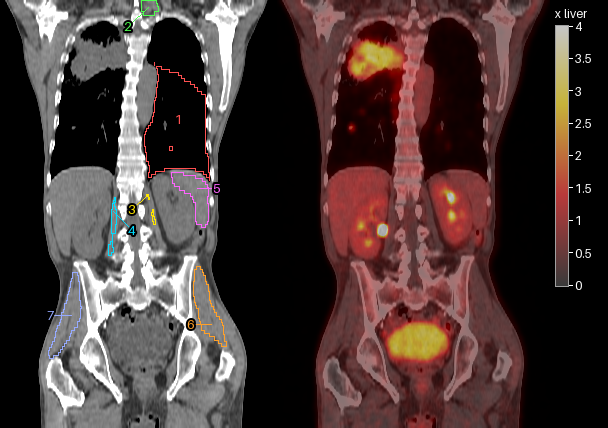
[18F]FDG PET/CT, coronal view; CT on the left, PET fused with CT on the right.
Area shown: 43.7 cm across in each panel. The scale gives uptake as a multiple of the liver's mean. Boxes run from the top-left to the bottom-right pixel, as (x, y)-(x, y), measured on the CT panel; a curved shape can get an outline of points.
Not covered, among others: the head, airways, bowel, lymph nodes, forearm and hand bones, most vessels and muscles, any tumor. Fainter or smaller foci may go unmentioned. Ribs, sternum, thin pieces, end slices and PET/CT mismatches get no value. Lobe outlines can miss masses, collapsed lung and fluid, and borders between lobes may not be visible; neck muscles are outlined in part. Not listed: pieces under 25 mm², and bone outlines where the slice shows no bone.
The plane lies in the back part of the trunk.
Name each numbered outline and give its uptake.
1: lower lobe of the left lung, about 0.2 x liver
2: left paraspinal muscles, about 0.5 x liver
3: left psoas muscle
4: right psoas muscle
5: spleen, about 0.8 x liver
6: left gluteus medius, about 0.4 x liver
7: right gluteus medius, about 0.4 x liver
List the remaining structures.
Bladder: (111, 328)-(167, 358); up to 3.1 x liver
Left kidney: (159, 181)-(192, 243); about 1.3 x liver
Right kidney: (72, 197)-(107, 258); about 1.4 x liver
Liver: (51, 169)-(110, 255); mean uptake on this slice 1.1 times the whole liver's mean
Lower lobe of the right lung: (51, 69)-(124, 177); about 0.3 x liver away from the focus
Upper lobe of the left lung: (148, 19)-(205, 93); about 0.2 x liver
Aorta: (138, 62)-(157, 130); about 0.9 x liver
Right paraspinal muscles: (115, 0)-(131, 18); about 0.5 x liver
Left gluteus maximus: (220, 312)-(240, 355) and (214, 416)-(220, 424); about 0.4 x liver
Right gluteus maximus: (47, 331)-(54, 346)
Left gluteus minimus: (200, 331)-(203, 336)
Right gluteus minimus: (81, 319)-(85, 330) and (78, 334)-(81, 343)
Left pelvic bone: (167, 256)-(200, 399); about 0.6 x liver
Right iliac bone, acetabulum and ischium: outline (78, 259) (81, 259) (82, 262) (87, 262) (92, 277) (96, 281) (101, 281) (98, 296) (104, 318) (99, 322) (96, 330) (107, 359) (110, 380) (121, 394) (120, 402) (117, 402) (110, 387) (106, 386) (98, 377) (95, 377) (80, 358) (81, 344) (88, 328) (83, 287) (80, 275) (74, 265) (74, 262) (77, 262); about 0.6 x liver
Sacrum: (100, 275)-(175, 315); about 0.7 x liver
Left femur: (216, 353)-(233, 380)
Right femur: (46, 359)-(83, 415); about 0.3 x liver
Left humerus: (226, 0)-(253, 15); about 0.2 x liver
Right humerus: (24, 0)-(46, 11); about 0.3 x liver
Left scapula: outline (220, 0) (224, 0) (227, 8) (234, 12) (235, 16) (238, 16) (230, 47) (228, 99) (222, 111) (220, 103) (223, 72) (219, 31) (216, 22) (209, 21) (206, 18) (206, 12) (212, 12) (214, 6); about 0.5 x liver
Right scapula: (37, 0)-(67, 40); about 0.6 x liver
Vertebrae (parts of 17 levels): (134, 0)-(137, 5) and (131, 9)-(141, 21) and (116, 16)-(134, 27) and (141, 16)-(156, 27) and (129, 37)-(147, 52) and (129, 50)-(145, 68) and (127, 66)-(140, 80) and (125, 78)-(137, 93) and (122, 94)-(134, 105) and (121, 106)-(137, 124) and (119, 122)-(140, 140) and (118, 141)-(144, 158) and (116, 162)-(145, 180) and (118, 181)-(142, 199) and (119, 206)-(126, 218) and (138, 206)-(144, 218) and (141, 225)-(151, 240) and (118, 228)-(127, 240) and (113, 244)-(133, 261) and (139, 244)-(161, 261) and (108, 259)-(132, 277) and (141, 259)-(167, 277); about 0.9 x liver
Right ribs: (104, 16)-(117, 24) and (77, 19)-(96, 30) and (125, 34)-(128, 40) and (66, 37)-(73, 46) and (61, 56)-(67, 61) and (57, 75)-(63, 83) and (55, 91)-(60, 105) and (54, 116)-(58, 130) and (49, 141)-(53, 152) and (47, 172)-(50, 186) and (47, 203)-(50, 215)
Left ribs: (157, 12)-(190, 24) and (149, 31)-(151, 40) and (196, 34)-(203, 43) and (201, 53)-(207, 65) and (204, 75)-(209, 83) and (206, 94)-(211, 108) and (206, 119)-(210, 130) and (206, 141)-(211, 152) and (211, 169)-(213, 180) and (210, 197)-(213, 205)
On PET there is increased uptake at (166, 191)-(178, 205) and (171, 209)-(178, 221), in or next to the left kidney (highest among them: peak above the display maximum of 4 x liver). On PET there is increased uptake at (81, 222)-(87, 230), (88, 241)-(94, 246) and (100, 222)-(110, 236), in or next to the right kidney (brightest of these: peak above the display maximum of 4 x liver).
Increased uptake in the chest, right of the midline, next to the lower lobe of the right lung covers (72, 41)-(127, 77) (up to 3.3 x liver). A focus of increased uptake lies in the right lung field, in or next to the lower lobe of the right lung, at (73, 125)-(76, 130); up to 1.8 x liver. There is a focus of increased uptake in the lower lobe of the right lung (up to 1.4 x liver), at (118, 94)-(120, 99).